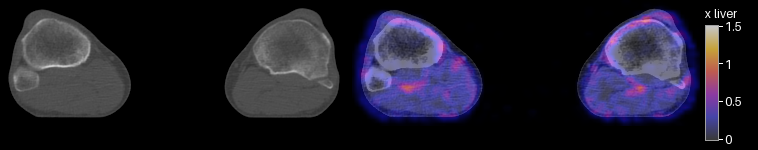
PET/CT with FDG, transverse slice (bone window); left: CT; right: fused PET/CT.
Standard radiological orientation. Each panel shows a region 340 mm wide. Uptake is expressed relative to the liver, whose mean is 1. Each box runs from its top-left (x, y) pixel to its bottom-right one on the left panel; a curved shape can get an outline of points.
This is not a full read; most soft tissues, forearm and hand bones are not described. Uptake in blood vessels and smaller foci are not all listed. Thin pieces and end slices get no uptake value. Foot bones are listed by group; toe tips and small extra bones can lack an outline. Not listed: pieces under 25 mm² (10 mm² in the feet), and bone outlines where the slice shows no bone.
Knee region.
Left fibula: (316, 77) to (332, 88). The right fibula is at (13, 66) to (40, 91), mean uptake 0.2 times the liver's. Left tibia (253, 19) to (330, 80): mean uptake 0.1 times the liver's. Right tibia (21, 18) to (91, 72): mean uptake 0.1 times the liver's.